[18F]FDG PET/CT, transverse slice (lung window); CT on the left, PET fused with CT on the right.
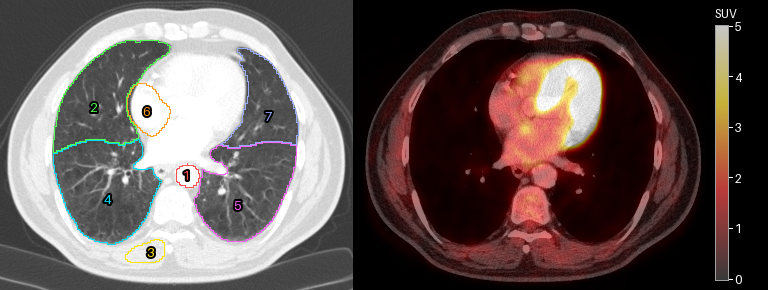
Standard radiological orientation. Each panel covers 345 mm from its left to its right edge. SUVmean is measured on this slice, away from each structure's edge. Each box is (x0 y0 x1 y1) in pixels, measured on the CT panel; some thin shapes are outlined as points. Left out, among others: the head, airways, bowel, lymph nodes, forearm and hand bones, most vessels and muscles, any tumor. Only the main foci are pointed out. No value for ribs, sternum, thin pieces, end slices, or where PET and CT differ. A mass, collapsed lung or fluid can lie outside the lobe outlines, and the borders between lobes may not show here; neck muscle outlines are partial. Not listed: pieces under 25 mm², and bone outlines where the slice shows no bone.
The slice passes through the chest.
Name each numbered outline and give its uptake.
1: aorta, SUVmean 1.3
2: right middle lobe, SUVmean 0.3
3: right deep back muscles, SUVmean 0.7
4: right lower lobe, SUVmean 0.3
5: left lower lobe, SUVmean 0.4
6: right atrium, SUVmean 1.5
7: left upper lobe, SUVmean 0.3
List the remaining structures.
Myocardium: outline 217,56 230,57 241,66 246,76 247,95 241,116 232,130 222,138 213,139 211,136 227,121 237,98 239,85 229,65 214,65 198,98 178,110 176,106 199,69; above SUV 5, the top of the scale
Left atrium: (148 120 209 162); SUVmean 2.0
Left ventricle: (177 65 238 136); above SUV 5, the top of the scale
Right ventricle: (153 51 216 107); SUVmean 2.4
Left deep back muscles: (176 240 222 264); SUVmean 1.1
Vertebrae (parts of two levels): (154 186 192 224) and (151 231 193 241) and (167 245 172 252); SUVmean 1.8
Right ribs: (86 47 99 61) and (51 80 67 110) and (45 137 52 164) and (56 191 84 242)
Left ribs: (260 48 275 64) and (291 93 304 121) and (297 140 304 168) and (265 191 290 239)